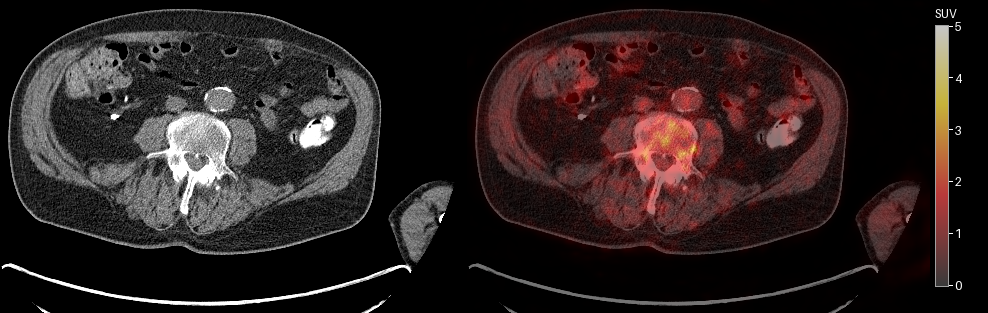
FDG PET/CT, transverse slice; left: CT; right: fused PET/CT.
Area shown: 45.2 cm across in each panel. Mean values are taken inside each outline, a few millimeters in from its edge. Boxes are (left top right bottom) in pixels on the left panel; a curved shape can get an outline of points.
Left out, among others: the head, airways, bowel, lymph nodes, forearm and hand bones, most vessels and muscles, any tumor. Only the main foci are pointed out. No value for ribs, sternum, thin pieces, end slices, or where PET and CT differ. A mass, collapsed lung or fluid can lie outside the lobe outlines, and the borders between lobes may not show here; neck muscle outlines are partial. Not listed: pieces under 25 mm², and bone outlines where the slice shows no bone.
Abdominal level.
Structures:
- Aorta: (204 87 234 111); mean SUV 1.3
- IVC: (166 96 185 111); mean SUV 1.4
- Left paraspinal muscles: (192 181 255 232); mean SUV 0.6
- Right paraspinal muscles: (119 167 180 225); mean SUV 0.7
- Left psoas muscle: (230 119 254 164); mean SUV 0.9
- Right psoas muscle: (136 116 168 149); mean SUV 0.7
- Vertebrae (parts of two levels): outline 187,115 209,116 225,125 229,138 223,161 234,175 224,172 212,180 208,175 201,175 192,185 186,204 188,212 184,214 181,202 189,172 180,168 175,178 165,158 147,155 168,150 169,125 and (176 169 185 178) and (200 176 206 181); mean SUV 2.0